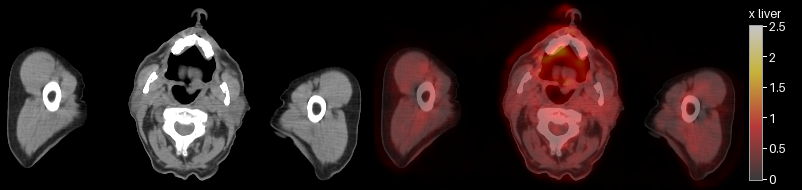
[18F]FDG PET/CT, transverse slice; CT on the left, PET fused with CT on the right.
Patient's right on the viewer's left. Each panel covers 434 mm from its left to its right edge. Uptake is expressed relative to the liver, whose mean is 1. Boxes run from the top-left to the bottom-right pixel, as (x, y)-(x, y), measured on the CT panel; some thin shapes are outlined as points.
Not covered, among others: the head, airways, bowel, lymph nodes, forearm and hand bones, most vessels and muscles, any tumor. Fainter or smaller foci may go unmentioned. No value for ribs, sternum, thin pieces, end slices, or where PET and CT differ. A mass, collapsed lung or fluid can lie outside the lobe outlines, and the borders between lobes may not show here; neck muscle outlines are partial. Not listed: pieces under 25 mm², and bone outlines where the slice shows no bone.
Level of the upper cervical spine.
Anatomy and uptake:
- Left humerus: (307, 95)-(325, 122); mean uptake 0.5 times the liver's
- Right humerus: (43, 82)-(60, 110); mean uptake 0.4 times the liver's
- Cervical vertebra: (164, 108)-(206, 155); mean uptake 0.8 times the liver's
A focus of increased uptake lies at the level of the upper neck, over 4 cm in front of the spine, near the midline, at (182, 48)-(190, 54); peak uptake 1.5 times the liver's mean.